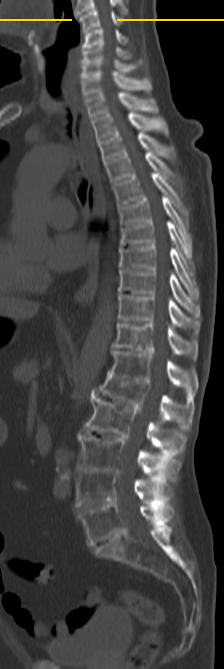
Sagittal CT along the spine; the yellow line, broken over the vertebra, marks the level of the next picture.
The line crosses the C3 vertebral body.
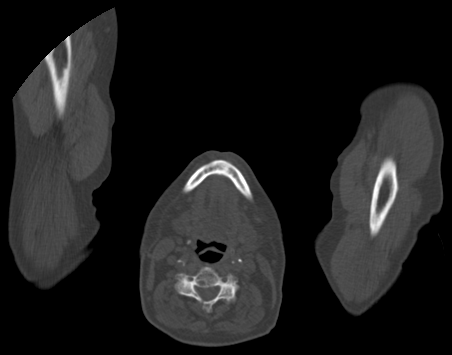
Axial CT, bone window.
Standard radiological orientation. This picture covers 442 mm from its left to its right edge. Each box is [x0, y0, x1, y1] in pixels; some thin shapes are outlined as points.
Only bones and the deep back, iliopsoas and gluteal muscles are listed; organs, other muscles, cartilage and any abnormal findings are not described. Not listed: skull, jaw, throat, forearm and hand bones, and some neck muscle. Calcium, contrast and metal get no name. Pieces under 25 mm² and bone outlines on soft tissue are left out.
The C3 vertebra is at [175, 268, 239, 311]. The left humerus is at [369, 155, 397, 238]. Right humerus at [46, 41, 71, 118].